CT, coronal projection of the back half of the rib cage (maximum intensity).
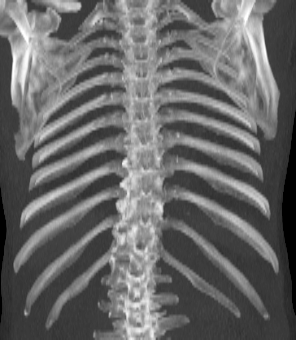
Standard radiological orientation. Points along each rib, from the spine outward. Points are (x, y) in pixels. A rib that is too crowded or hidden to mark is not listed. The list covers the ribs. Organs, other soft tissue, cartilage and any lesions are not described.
Right 1st rib: (106, 12) (88, 21)
Right 2nd rib: (108, 25) (89, 32)
Right 3rd rib: (111, 42) (91, 43)
Right 4th rib: (112, 60) (91, 64)
Right 5th rib: (112, 78) (91, 82) (70, 94)
Right 6th rib: (112, 97) (91, 105) (71, 118)
Right 7th rib: (112, 118) (92, 126) (72, 138)
Right 8th rib: (114, 142) (93, 150) (72, 163)
Right 9th rib: (114, 165) (93, 175) (71, 190)
Right 10th rib: (113, 192) (91, 202) (69, 218)
Right 11th rib: (111, 221) (87, 238) (64, 260)
Right 12th rib: (106, 257) (83, 280) (63, 297)
Left 1st rib: (165, 7) (185, 9)
Left 2nd rib: (166, 19) (186, 20)
Left 3rd rib: (169, 39)
Left 4th rib: (170, 55) (191, 54)
Left 5th rib: (170, 75) (191, 74) (212, 82)
Left 6th rib: (170, 94) (191, 96) (212, 103)
Left 7th rib: (170, 114) (191, 116) (212, 124)
Left 8th rib: (172, 137) (193, 142) (214, 150)
Left 9th rib: (172, 163) (193, 167) (214, 176)
Left 10th rib: (171, 190) (192, 196) (212, 209)
Left 11th rib: (168, 222) (188, 230) (207, 248)
Left 12th rib: (164, 255) (184, 269) (204, 285)